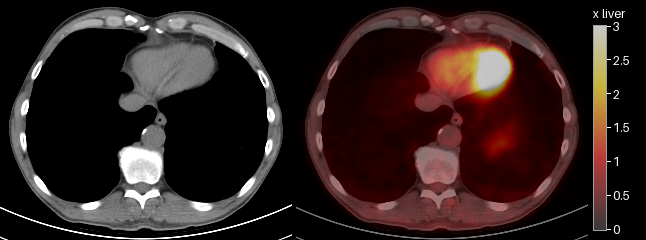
FDG PET/CT, axial view; CT on the left, PET fused with CT on the right.
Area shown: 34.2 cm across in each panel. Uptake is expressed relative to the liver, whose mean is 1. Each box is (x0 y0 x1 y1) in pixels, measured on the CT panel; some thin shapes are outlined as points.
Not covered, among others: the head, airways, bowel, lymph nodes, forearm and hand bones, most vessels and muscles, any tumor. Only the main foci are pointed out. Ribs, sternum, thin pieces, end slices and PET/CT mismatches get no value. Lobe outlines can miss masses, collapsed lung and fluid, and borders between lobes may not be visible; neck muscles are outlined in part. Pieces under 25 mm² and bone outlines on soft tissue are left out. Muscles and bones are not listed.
Chest.
On this slice:
Lower lobe of the left lung: (160 66 266 201); about 0.4 x liver
Lower lobe of the right lung: (26 64 155 201); about 0.3 x liver
Middle lobe of the right lung: (43 29 143 67); about 0.1 x liver
Upper lobe of the left lung: (215 45 248 68)
Heart muscle: (183 48 213 83); peak above the display maximum of 3 x liver
Right ventricle: (138 44 192 81)
Aorta: (142 125 165 146); about 0.5 x liver
IVC: (120 95 144 111); about 0.6 x liver